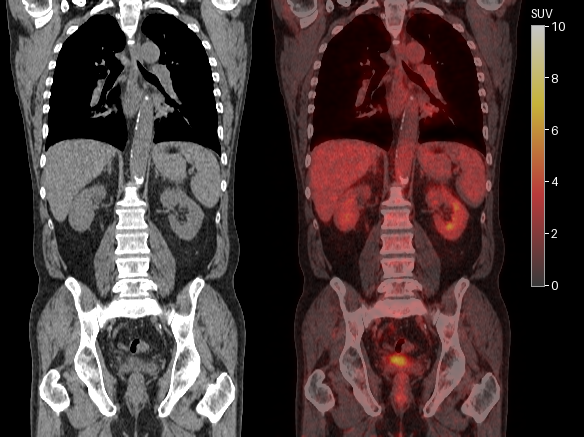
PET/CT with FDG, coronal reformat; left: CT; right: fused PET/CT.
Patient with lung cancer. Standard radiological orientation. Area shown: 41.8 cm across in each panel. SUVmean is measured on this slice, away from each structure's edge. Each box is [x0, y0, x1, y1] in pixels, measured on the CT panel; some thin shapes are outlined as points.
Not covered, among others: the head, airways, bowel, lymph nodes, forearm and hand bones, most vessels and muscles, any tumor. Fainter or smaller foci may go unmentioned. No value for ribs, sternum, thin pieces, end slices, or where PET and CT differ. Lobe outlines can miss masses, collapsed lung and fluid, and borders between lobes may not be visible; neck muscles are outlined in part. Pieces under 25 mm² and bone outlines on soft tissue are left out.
The plane lies in the middle of the trunk.
[{"structure": "left adrenal", "location": "[155, 167, 157, 177]"}, {"structure": "right adrenal", "location": "[103, 161, 110, 173]"}, {"structure": "bladder", "location": "[132, 358, 141, 367]"}, {"structure": "left kidney", "location": "[160, 188, 203, 239]", "uptake": "mean SUV 3.2"}, {"structure": "right kidney", "location": "[68, 184, 105, 230]", "uptake": "mean SUV 3.1"}, {"structure": "liver", "location": "[43, 139, 115, 220]", "uptake": "mean SUV 2.8"}, {"structure": "lower lobe of the left lung", "location": "[154, 92, 220, 153]", "uptake": "mean SUV 0.5"}, {"structure": "lower lobe of the right lung", "location": "[46, 81, 126, 149] and [113, 88, 118, 97] and [107, 92, 111, 104]", "uptake": "mean SUV 0.6"}, {"structure": "middle lobe of the right lung", "location": "[50, 81, 88, 108]", "uptake": "mean SUV 0.5"}, {"structure": "upper lobe of the left lung", "location": "[142, 15, 213, 100]", "uptake": "mean SUV 0.7"}, {"structure": "upper lobe of the right lung", "location": "[53, 15, 124, 83]", "uptake": "mean SUV 0.6"}, {"structure": "spleen", "location": "[153, 141, 220, 207]", "uptake": "mean SUV 2.4"}, {"structure": "left atrium", "location": "[123, 92, 137, 104]"}, {"structure": "aorta", "location": "[130, 99, 153, 181] and [142, 43, 159, 63]", "uptake": "mean SUV 2.1"}, {"structure": "portal or splenic vein", "location": "[189, 169, 192, 172]"}, {"structure": "pulmonary artery", "location": "[152, 66, 171, 87]", "uptake": "mean SUV 2.4"}, {"structure": "left gluteus medius", "location": "[198, 287, 234, 370]", "uptake": "mean SUV 0.8"}, {"structure": "right gluteus medius", "location": "[38, 285, 70, 372]", "uptake": "mean SUV 0.7"}, {"structure": "left gluteus minimus", "location": "outline 196,328 212,360 212,368 208,368 205,365 199,352 194,338", "uptake": "mean SUV 0.9"}, {"structure": "right gluteus minimus", "location": "outline 74,323 77,323 79,332 77,348 69,365 61,367 72,344"}, {"structure": "left psoas muscle", "location": "[149, 221, 173, 290]", "uptake": "mean SUV 0.7"}, {"structure": "left iliacus muscle", "location": "[176, 291, 188, 308]"}, {"structure": "right psoas muscle", "location": "[95, 223, 113, 286]", "uptake": "mean SUV 0.7"}, {"structure": "right iliacus muscle", "location": "[81, 285, 93, 307]"}, {"structure": "left iliac bone, acetabulum and ischium", "location": "outline 195,278 201,278 204,281 196,298 192,319 192,340 199,356 198,372 190,387 173,403 170,412 160,417 158,415 158,407 160,406 160,401 166,397 169,391 172,366 174,365 177,348 176,339 172,333 172,319 175,313 183,317 188,314 191,308 189,287", "uptake": "mean SUV 1.1"}, {"structure": "right iliac bone, acetabulum and ischium", "location": "outline 67,278 73,278 77,281 79,301 83,310 89,311 96,308 97,331 94,338 94,350 96,351 101,371 104,391 111,404 115,407 112,415 105,415 100,412 95,401 90,397 86,384 76,372 74,360 80,342 81,326 74,298 64,284", "uptake": "mean SUV 1.0"}, {"structure": "sacrum", "location": "[97, 298, 161, 325]", "uptake": "mean SUV 1.8"}, {"structure": "left clavicle", "location": "[180, 0, 184, 1]"}, {"structure": "right clavicle", "location": "[73, 0, 84, 5]"}, {"structure": "left femur", "location": "[196, 373, 233, 423]", "uptake": "mean SUV 0.6"}, {"structure": "right femur", "location": "[39, 369, 68, 413]", "uptake": "mean SUV 0.6"}, {"structure": "left humerus", "location": "[211, 0, 238, 10]", "uptake": "mean SUV 0.5"}, {"structure": "right humerus", "location": "[22, 0, 51, 18]", "uptake": "mean SUV 0.4"}, {"structure": "right scapula", "location": "[34, 9, 52, 27] and [61, 0, 67, 10]", "uptake": "mean SUV 0.8"}, {"structure": "vertebrae (parts of 9 levels)", "location": "[127, 0, 134, 1] and [119, 0, 141, 16] and [120, 15, 137, 29] and [125, 30, 134, 37] and [120, 188, 144, 205] and [116, 210, 146, 228] and [115, 233, 148, 252] and [115, 257, 148, 277] and [112, 279, 155, 295]", "uptake": "mean SUV 2.0"}, {"structure": "right ribs", "location": "[90, 0, 111, 14] and [66, 26, 77, 33] and [54, 43, 61, 52] and [48, 62, 55, 68] and [46, 79, 51, 85] and [43, 92, 49, 98] and [43, 105, 49, 113] and [43, 126, 47, 136] and [40, 154, 44, 166] and [40, 188, 44, 198] and [48, 219, 52, 228]"}, {"structure": "left ribs", "location": "outline 150,0 163,4 164,6 169,6 170,8 174,9 177,14 167,12 160,7 145,7 146,2 149,2 and [188, 24, 198, 31] and [202, 41, 209, 48] and [208, 58, 215, 65] and [212, 73, 218, 82] and [213, 90, 218, 95] and [216, 103, 221, 112] and [218, 128, 221, 138] and [221, 154, 225, 162] and [221, 180, 225, 190] and [216, 212, 218, 220]"}]
On PET there is increased uptake at [123, 354, 140, 367], in or next to the bladder (SUV up to 6.4 here). Increased uptake in or close to the left kidney lies at [181, 223, 188, 230] and [188, 203, 193, 211]; highest among them: SUV up to 5.5 here. Increased uptake in or close to the right kidney lies at [80, 214, 82, 217]; SUV up to 4.2 here.